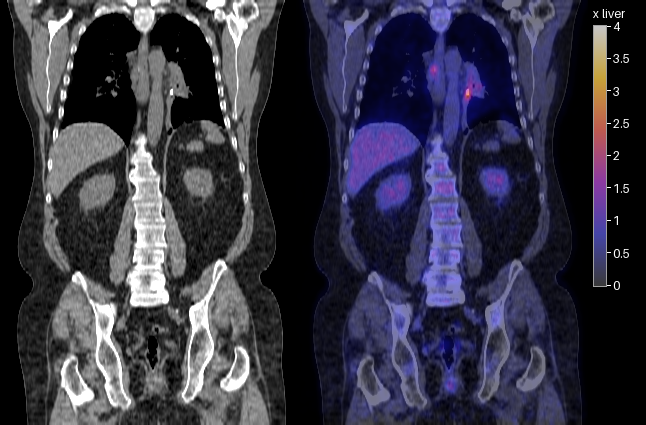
FDG PET/CT, coronal view; CT on the left, PET fused with CT on the right.
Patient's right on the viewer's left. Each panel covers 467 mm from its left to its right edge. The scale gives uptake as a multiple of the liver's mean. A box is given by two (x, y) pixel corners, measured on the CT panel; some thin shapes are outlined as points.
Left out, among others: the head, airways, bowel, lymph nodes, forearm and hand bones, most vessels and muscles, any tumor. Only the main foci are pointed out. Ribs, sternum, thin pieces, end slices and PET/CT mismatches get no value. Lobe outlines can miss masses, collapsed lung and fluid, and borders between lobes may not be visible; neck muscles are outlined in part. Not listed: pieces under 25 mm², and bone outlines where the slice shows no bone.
The plane lies in the back part of the trunk.
The left kidney is at (183, 169)-(213, 199), mean uptake 1.0 times the liver's. The right kidney is at (79, 175)-(114, 211), mean uptake 1.0 times the liver's. The liver is at (50, 122)-(123, 196), here 1.0 times the whole liver's mean. Left lower lobe, (171, 75)-(223, 127), mean uptake 0.4 times the liver's. Right lower lobe (61, 66)-(135, 143): mean uptake 0.3 times the liver's. The left upper lobe is at (151, 12)-(213, 77), mean uptake 0.3 times the liver's. The right upper lobe is at (74, 12)-(139, 74), mean uptake 0.3 times the liver's. Spleen (201, 122)-(224, 143) and (187, 141)-(202, 149): mean uptake 0.5 times the liver's. Aorta, (147, 50)-(165, 149), mean uptake 0.6 times the liver's. Pulmonary artery at (171, 66)-(182, 80). Left gluteus medius (214, 272)-(246, 343): mean uptake 0.3 times the liver's. Right gluteus medius (53, 281)-(89, 358): mean uptake 0.3 times the liver's. Left gluteus minimus: (209, 309)-(219, 336). Right gluteus minimus: (91, 325)-(93, 336). Left psoas (164, 203)-(184, 274): mean uptake 0.3 times the liver's. Left iliacus, (192, 275)-(210, 299), mean uptake 0.3 times the liver's. The right psoas is at (111, 203)-(131, 280), mean uptake 0.4 times the liver's. Right iliacus at (92, 287)-(107, 302). The left ilium, acetabulum and ischium are at outline (218, 259) (224, 262) (226, 268) (217, 281) (207, 306) (208, 330) (213, 341) (213, 352) (203, 369) (199, 393) (196, 393) (193, 399) (184, 402) (181, 394) (187, 383) (187, 356) (190, 337) (192, 336) (190, 309) (191, 306) (199, 303) (206, 296) (211, 286) (214, 266), mean uptake 0.3 times the liver's. Right hip bone, outline (75, 272) (80, 272) (82, 275) (91, 299) (96, 300) (101, 306) (109, 306) (111, 309) (110, 343) (114, 347) (120, 362) (123, 393) (130, 400) (128, 408) (122, 408) (121, 405) (112, 405) (108, 399) (108, 394) (105, 390) (105, 378) (98, 368) (95, 358) (97, 331) (94, 309) (87, 299) (83, 287) (72, 280) (72, 275), mean uptake 0.4 times the liver's. Sacrum (130, 291)-(168, 305): mean uptake 0.8 times the liver's. Left clavicle at (206, 0)-(224, 8). Left femur, (222, 347)-(248, 390), mean uptake 0.1 times the liver's. Right femur (61, 356)-(92, 411): mean uptake 0.1 times the liver's. Left humerus, (233, 0)-(257, 24), mean uptake 0.1 times the liver's. The left scapula is at outline (215, 9) (222, 9) (222, 11) (224, 12) (224, 15) (225, 16) (227, 16) (228, 15) (228, 12) (233, 12) (233, 15) (235, 16) (235, 18) (237, 19) (237, 21) (238, 22) (240, 22) (240, 24) (241, 25) (246, 25) (246, 30) (243, 30) (242, 31) (242, 33) (240, 37) (240, 40) (238, 44) (238, 49) (236, 53) (236, 71) (237, 72) (237, 80) (238, 81) (238, 86) (237, 87) (237, 93) (235, 97) (235, 111) (236, 112) (236, 118) (233, 118) (233, 112) (234, 111) (234, 106) (235, 105) (235, 97) (236, 96) (236, 59) (235, 58) (235, 56) (236, 55) (236, 50) (235, 49) (234, 44) (233, 43) (233, 37) (231, 36) (230, 31) (228, 30) (228, 25) (227, 24) (227, 22) (226, 21) (217, 21) (217, 19) (216, 18) (214, 18) (214, 12) (215, 11), mean uptake 0.2 times the liver's. Right scapula, outline (67, 12) (71, 12) (71, 18) (68, 18) (67, 19) (67, 21) (65, 21) (64, 22) (64, 24) (62, 25) (62, 27) (59, 27) (58, 28) (58, 30) (56, 30) (55, 31) (54, 36) (52, 37) (52, 40) (51, 41) (50, 46) (49, 47) (49, 58) (48, 59) (48, 65) (47, 66) (47, 74) (48, 75) (48, 80) (49, 81) (49, 90) (47, 94) (47, 99) (49, 103) (49, 111) (47, 111) (47, 91) (48, 90) (48, 78) (47, 77) (47, 72) (46, 71) (46, 69) (47, 68) (47, 62) (48, 61) (48, 56) (49, 55) (49, 44) (50, 43) (50, 34) (48, 30) (48, 22) (50, 21) (50, 19) (54, 19) (54, 21) (55, 22) (59, 22) (60, 21) (60, 19) (64, 19) (65, 18) (65, 16) (67, 15) and (29, 0)-(41, 5), mean uptake 0.6 times the liver's. Vertebrae (parts of 11 levels), (119, 0)-(136, 5) and (151, 0)-(168, 5) and (134, 9)-(153, 24) and (138, 25)-(150, 30) and (140, 137)-(142, 140) and (132, 141)-(149, 158) and (132, 159)-(157, 177) and (133, 178)-(161, 199) and (134, 200)-(164, 224) and (135, 225)-(166, 246) and (133, 250)-(163, 268) and (127, 272)-(164, 290), mean uptake 0.9 times the liver's. Right ribs: (95, 6)-(129, 15) and (79, 28)-(84, 33) and (71, 47)-(75, 52) and (67, 62)-(71, 68) and (64, 75)-(69, 83) and (61, 91)-(65, 99) and (59, 106)-(62, 118) and (53, 128)-(57, 140) and (48, 159)-(51, 171) and (46, 194)-(49, 202). Left ribs: (158, 6)-(162, 8) and (187, 16)-(198, 24) and (206, 37)-(210, 46) and (213, 56)-(217, 65) and (216, 72)-(220, 80) and (218, 87)-(222, 96) and (220, 103)-(225, 111) and (225, 119)-(230, 127) and (232, 137)-(236, 149) and (240, 162)-(243, 171) and (244, 194)-(247, 199).
A focus of increased uptake lies in the chest, left of the midline, next to the left lower lobe, at (168, 81)-(175, 99); peak uptake 2.5 times the liver's mean. A focus of increased uptake lies in the chest, near the midline, at (135, 66)-(140, 74); peak uptake 1.8 times the liver's mean. There is a focus of increased uptake in the chest, left of the midline (peak uptake 1.4 times the liver's mean), at (181, 84)-(183, 86).